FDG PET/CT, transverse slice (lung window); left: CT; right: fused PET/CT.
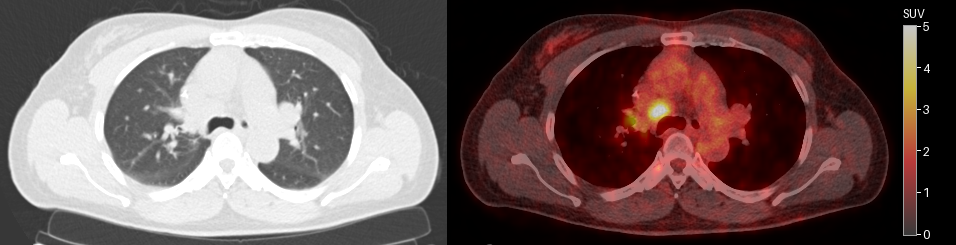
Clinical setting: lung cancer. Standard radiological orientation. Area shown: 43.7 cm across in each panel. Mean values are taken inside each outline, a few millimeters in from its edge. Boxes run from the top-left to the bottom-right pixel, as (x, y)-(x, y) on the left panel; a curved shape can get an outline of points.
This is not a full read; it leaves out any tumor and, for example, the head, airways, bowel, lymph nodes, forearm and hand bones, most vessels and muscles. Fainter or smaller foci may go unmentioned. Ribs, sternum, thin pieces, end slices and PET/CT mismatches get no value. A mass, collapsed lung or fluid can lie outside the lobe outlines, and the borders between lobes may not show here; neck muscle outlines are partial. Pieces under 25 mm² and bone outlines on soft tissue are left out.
The slice passes through the chest.
The left lower lobe is at (258, 161)-(326, 189), SUVmean 0.7. Right lower lobe: outline (204, 149) (198, 165) (175, 185) (150, 186) (139, 182) (180, 169). Left upper lobe (244, 46)-(354, 177): SUVmean 0.6. The right upper lobe is at (104, 47)-(209, 180), SUVmean 0.6. Aorta (199, 56)-(235, 89) and (245, 130)-(277, 162): SUVmean 1.9. Pulmonary artery (242, 72)-(284, 134): SUVmean 2.0. Left deep back muscles (230, 183)-(268, 209): SUVmean 0.6. The right deep back muscles are at (187, 180)-(220, 211), SUVmean 0.8. Left scapula: outline (380, 157) (389, 161) (385, 169) (371, 171) (350, 190) (322, 204) (328, 194) (342, 191) (355, 183) (372, 162). Right scapula: outline (69, 153) (78, 159) (95, 183) (111, 194) (126, 198) (128, 203) (124, 205) (117, 197) (99, 189) (78, 165) (62, 163) (61, 157). Sternum at (210, 31)-(243, 45). Vertebrae (parts of two levels) at outline (218, 153) (237, 155) (241, 169) (254, 176) (260, 188) (252, 188) (240, 172) (232, 171) (236, 161) (231, 157) (219, 158) (217, 163) (221, 171) (213, 172) (200, 188) (195, 188) (199, 178) (212, 168) and (219, 175)-(235, 188). The right ribs are at (115, 50)-(154, 83) and (96, 113)-(103, 140) and outline (208, 152) (211, 163) (195, 179) (191, 189) (168, 199) (158, 200) (153, 197) (153, 193) (171, 189) (184, 181) (201, 164) and (104, 155)-(126, 185). Left ribs at (278, 38)-(314, 54) and (342, 76)-(357, 102) and (347, 129)-(360, 165) and outline (245, 156) (281, 189) (321, 191) (301, 202) (279, 197) (265, 189) (244, 166).
Focal uptake in the chest, right of the midline, at (198, 102)-(217, 119): peak above SUV 5, the top of the scale. A focus of increased uptake lies in the chest, right of the midline, at (179, 118)-(183, 124); peak SUV 3.7 in this picture.